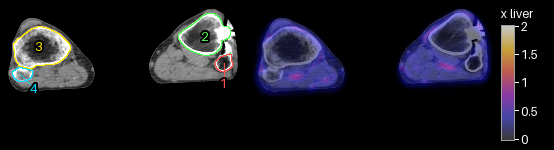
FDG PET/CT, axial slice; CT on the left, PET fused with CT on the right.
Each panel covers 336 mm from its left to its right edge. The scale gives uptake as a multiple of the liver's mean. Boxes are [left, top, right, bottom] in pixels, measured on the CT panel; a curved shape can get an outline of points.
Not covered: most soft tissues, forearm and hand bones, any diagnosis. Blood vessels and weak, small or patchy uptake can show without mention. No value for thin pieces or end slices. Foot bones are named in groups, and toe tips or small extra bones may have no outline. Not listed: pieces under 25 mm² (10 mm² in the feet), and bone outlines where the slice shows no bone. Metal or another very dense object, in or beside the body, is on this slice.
Lower legs.
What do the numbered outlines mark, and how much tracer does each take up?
1: left fibula, mean uptake 0.1 times the liver's
2: left tibia, mean uptake 0.1 times the liver's
3: right tibia, mean uptake 0.1 times the liver's
4: right fibula, mean uptake 0.1 times the liver's